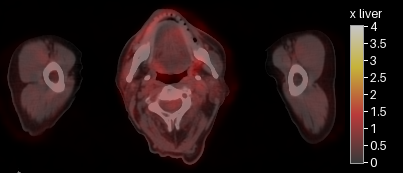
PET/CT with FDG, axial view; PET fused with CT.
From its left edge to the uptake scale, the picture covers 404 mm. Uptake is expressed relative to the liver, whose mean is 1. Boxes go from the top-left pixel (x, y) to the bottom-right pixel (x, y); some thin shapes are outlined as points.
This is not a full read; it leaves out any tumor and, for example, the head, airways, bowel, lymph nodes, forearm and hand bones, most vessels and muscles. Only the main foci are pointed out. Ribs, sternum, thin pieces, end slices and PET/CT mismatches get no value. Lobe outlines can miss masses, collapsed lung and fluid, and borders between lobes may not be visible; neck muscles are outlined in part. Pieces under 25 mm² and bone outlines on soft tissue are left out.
Level of the upper cervical spine.
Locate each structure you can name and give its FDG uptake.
| Structure | Location | Uptake |
|---|---|---|
| left humerus | (288, 65) to (306, 95) | mean uptake 0.3 times the liver's |
| right humerus | (44, 62) to (63, 92) | mean uptake 0.4 times the liver's |
| cervical vertebra | (151, 86) to (190, 130) | mean uptake 0.6 times the liver's |